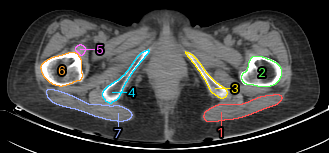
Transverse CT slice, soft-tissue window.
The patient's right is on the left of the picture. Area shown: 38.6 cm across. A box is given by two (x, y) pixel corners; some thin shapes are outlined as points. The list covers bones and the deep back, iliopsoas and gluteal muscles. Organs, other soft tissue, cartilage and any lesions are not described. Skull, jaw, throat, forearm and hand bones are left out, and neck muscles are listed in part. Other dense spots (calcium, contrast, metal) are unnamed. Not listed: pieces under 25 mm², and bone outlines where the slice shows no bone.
The slice passes through the pelvis.
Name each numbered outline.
1: left gluteus maximus
2: left femur
3: left inferior pubic (ischiopubic) ramus and ischium
4: right inferior pubic (ischiopubic) ramus and ischium
5: right iliopsoas
6: right femur
7: right gluteus maximus